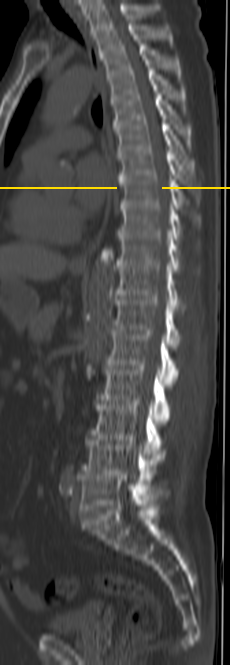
The yellow line on this side view shows where the following axial slice lies.
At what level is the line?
The line crosses the T8 vertebral body.
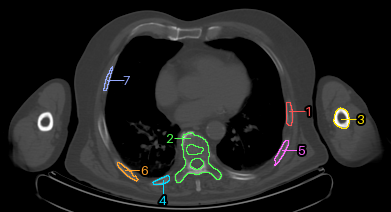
CT, axial slice, bone window.
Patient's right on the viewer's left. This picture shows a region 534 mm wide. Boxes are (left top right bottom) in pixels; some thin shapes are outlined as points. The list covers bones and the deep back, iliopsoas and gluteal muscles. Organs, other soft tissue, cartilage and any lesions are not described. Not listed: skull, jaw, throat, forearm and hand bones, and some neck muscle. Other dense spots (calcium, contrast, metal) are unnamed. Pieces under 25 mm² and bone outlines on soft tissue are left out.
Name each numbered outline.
1: left 6th rib
2: T8 vertebra
3: left humerus
4: right 8th rib
5: left 7th rib
6: right 7th rib
7: right 5th rib
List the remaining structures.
Part of T7: (196 180 199 190)
Left 5th rib: (261 45 282 73)
Left 8th rib: (226 171 254 179)
Right 6th rib: (98 116 108 148)
Sternum: (172 28 202 39)
Right humerus: (37 111 53 131)
Left deep back muscles: (202 175 234 190)
Right deep back muscles: (167 177 193 192)